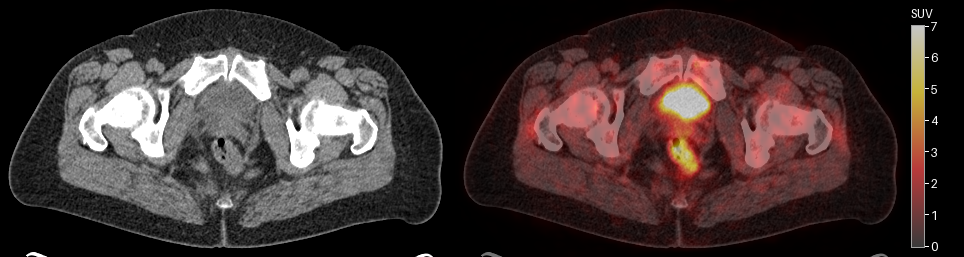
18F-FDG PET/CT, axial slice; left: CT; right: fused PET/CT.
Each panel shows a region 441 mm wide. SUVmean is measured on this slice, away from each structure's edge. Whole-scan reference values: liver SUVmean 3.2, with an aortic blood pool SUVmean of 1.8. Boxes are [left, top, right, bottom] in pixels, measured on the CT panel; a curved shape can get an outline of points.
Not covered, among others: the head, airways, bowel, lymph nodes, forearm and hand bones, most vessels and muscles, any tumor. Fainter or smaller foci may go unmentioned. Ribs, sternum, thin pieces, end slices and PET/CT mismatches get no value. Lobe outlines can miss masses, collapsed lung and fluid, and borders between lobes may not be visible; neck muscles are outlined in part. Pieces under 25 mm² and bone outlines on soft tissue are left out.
Pelvic level.
Outlined structures:
- Urinary bladder: [199, 79, 255, 114]; peak over SUV 7, where the scale ends
- Left femoral artery: [300, 68, 307, 78]
- Right femoral artery: [147, 59, 156, 68]
- Left femoral vein: [291, 71, 301, 81]
- Right femoral vein: [156, 63, 163, 71]
- Left gluteus maximus: [244, 146, 392, 224]; SUVmean about 0.8
- Right gluteus maximus: [62, 143, 199, 221]; SUVmean about 0.8
- Left iliopsoas: [308, 74, 347, 104]; SUVmean about 1.3
- Right iliopsoas: [114, 62, 144, 84]; SUVmean about 1.1
- Left pubic bone: [230, 56, 270, 99]; SUVmean about 2.0
- Left acetabulum and ischium: [287, 120, 318, 167]; SUVmean about 1.4
- Right pubic bone: [182, 56, 227, 95]; SUVmean about 1.7
- Right acetabulum and ischium: [133, 88, 169, 158]; SUVmean about 1.2
- Coccyx or lowest sacrum: [217, 197, 232, 207]
- Left femur: [300, 99, 377, 153]; SUVmean about 1.2
- Right femur: [79, 86, 154, 149]; SUVmean about 1.4
Further areas of uptake in the abdomen or pelvis: [217, 142, 240, 166]; peak SUV 6.7 in this picture.